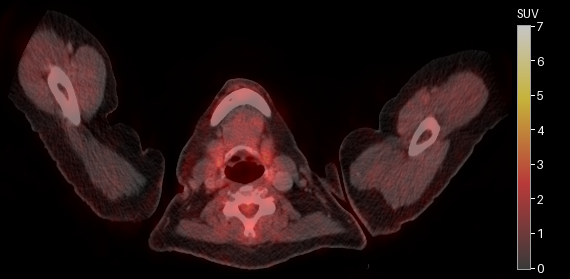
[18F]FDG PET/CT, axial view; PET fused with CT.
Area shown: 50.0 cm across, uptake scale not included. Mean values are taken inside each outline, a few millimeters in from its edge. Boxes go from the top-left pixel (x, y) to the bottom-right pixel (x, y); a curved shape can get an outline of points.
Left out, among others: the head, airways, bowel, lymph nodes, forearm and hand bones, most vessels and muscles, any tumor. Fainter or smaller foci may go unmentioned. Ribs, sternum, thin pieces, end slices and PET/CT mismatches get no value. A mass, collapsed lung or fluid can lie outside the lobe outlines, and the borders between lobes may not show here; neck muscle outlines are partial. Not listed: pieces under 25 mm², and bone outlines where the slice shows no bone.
Level of the middle cervical spine.
Structures:
Left deep back muscles (part): (255, 217) to (277, 238); SUVmean 1.3
Right deep back muscles (part): (221, 223) to (239, 236)
Left humerus: (409, 116) to (439, 157); SUVmean 0.9
Right humerus: (48, 64) to (79, 125); SUVmean 0.8
Cervical vertebrae (parts of two levels): (241, 185) to (251, 191) and (224, 190) to (274, 235)